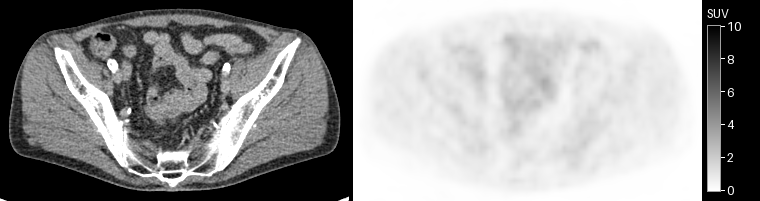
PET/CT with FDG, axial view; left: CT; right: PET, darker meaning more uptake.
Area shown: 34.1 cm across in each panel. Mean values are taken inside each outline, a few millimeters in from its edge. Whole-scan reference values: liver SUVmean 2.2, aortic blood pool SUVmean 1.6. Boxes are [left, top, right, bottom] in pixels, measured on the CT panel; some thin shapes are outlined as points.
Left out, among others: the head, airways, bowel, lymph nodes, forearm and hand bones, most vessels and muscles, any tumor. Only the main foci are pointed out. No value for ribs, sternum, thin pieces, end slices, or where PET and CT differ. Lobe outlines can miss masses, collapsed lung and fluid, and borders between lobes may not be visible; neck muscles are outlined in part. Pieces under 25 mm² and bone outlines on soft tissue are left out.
Pelvic level.
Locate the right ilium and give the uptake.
Outline 54,48 67,51 78,72 106,94 121,130 121,158 116,159 111,153 84,105 68,89; SUVmean 1.2.
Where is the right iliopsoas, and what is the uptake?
Outline 59,38 71,40 105,69 111,81 108,91 99,90 82,74 72,55 59,47; SUVmean 0.9.
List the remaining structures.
Sacrum: outline 226,116 229,119 222,136 218,170 212,175 188,175 170,185 153,175 130,172 122,161 124,131 127,149 147,168 152,169 157,164 159,153 187,153 187,165 195,168 210,152 210,143 217,130 214,125; SUVmean 0.8
Left gluteus medius: outline 309,57 317,60 322,75 322,113 303,124 279,128 250,139 258,126 301,87 303,69; SUVmean 0.9
Left iliac vein: [221, 77, 229, 93]
Right iliac artery: [107, 58, 117, 70]
Right gluteus minimus: outline 42,51 48,51 54,58 64,85 83,106 84,116 53,90; SUVmean 0.8
Left gluteus maximus: outline 313,125 320,126 322,136 309,147 269,157 240,173 226,176 239,158 258,143; SUVmean 0.7
Left iliopsoas: [230, 37, 289, 94]; SUVmean 0.8
Left ilium: outline 297,39 281,87 261,108 229,164 220,168 231,110 240,97 268,75 279,54; SUVmean 1.3
Left gluteus minimus: outline 299,49 308,52 309,56 297,85 280,104 263,111 267,101 284,84 290,61; SUVmean 0.8
Right gluteus maximus: outline 27,121 80,138 114,160 131,177 116,176 91,162 36,144 25,130; SUVmean 0.7
Right gluteus medius: outline 33,57 40,63 44,84 52,96 95,129 97,139 61,125 41,124 30,119 24,105 24,69; SUVmean 0.8
Left iliac artery: [222, 63, 229, 74]
Right iliac vein: [112, 69, 121, 84]